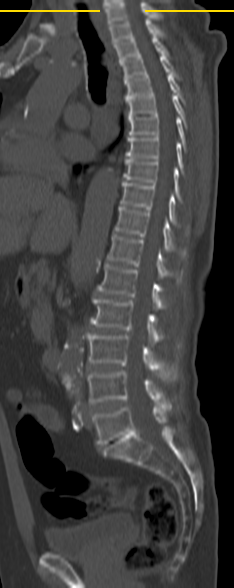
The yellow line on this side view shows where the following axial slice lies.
The line crosses the T1 vertebral body.
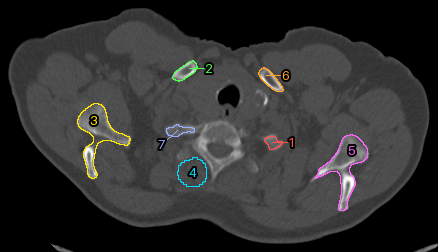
Transverse CT slice, bone window.
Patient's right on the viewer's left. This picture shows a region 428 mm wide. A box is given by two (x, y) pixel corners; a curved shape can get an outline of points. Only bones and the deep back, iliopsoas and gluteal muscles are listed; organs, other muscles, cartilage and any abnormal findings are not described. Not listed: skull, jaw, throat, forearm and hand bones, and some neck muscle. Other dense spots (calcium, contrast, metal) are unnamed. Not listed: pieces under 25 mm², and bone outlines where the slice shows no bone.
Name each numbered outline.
1: left 1st rib
2: right clavicle
3: right scapula
4: right deep back muscles
5: left scapula
6: left clavicle
7: right 1st rib
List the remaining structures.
T1 vertebra: (189, 120)-(243, 178)
Part of T2: (177, 150)-(189, 159) and (247, 160)-(257, 170)
Left deep back muscles: (220, 165)-(252, 195)